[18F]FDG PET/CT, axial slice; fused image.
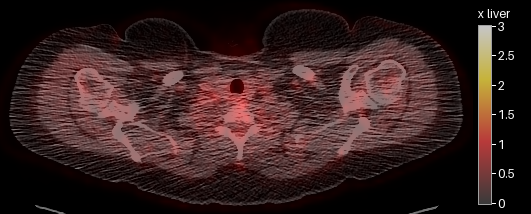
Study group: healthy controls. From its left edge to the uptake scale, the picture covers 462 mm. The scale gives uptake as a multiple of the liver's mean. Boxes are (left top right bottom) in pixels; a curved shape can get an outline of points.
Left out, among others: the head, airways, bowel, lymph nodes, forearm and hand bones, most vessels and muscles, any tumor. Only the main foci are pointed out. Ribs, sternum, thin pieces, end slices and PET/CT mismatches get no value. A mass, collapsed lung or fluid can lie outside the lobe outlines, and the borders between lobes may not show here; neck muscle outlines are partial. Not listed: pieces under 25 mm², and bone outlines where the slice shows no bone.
Level of the lower cervical spine.
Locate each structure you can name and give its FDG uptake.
[{"structure": "left thyroid lobe", "location": "(244 78 254 98)"}, {"structure": "right thyroid lobe", "location": "(217 77 230 98)"}, {"structure": "left deep back muscles (part)", "location": "(245 135 272 162)", "uptake": "mean uptake 0.3 times the liver's"}, {"structure": "right deep back muscles (part)", "location": "(204 137 232 160)", "uptake": "mean uptake 0.3 times the liver's"}, {"structure": "left clavicle", "location": "(293 65 314 80)"}, {"structure": "right clavicle", "location": "(163 71 182 86)"}, {"structure": "left humerus", "location": "(364 60 405 104)", "uptake": "mean uptake 0.4 times the liver's"}, {"structure": "right humerus", "location": "(74 68 113 112)", "uptake": "mean uptake 0.4 times the liver's"}, {"structure": "left scapula", "location": "(338 65 378 154)", "uptake": "mean uptake 0.4 times the liver's"}, {"structure": "right scapula", "location": "(96 99 140 160)", "uptake": "mean uptake 0.4 times the liver's"}, {"structure": "vertebra", "location": "(222 106 254 123) and outline 255,124 261,124 255,126 260,128 244,141 241,146 241,159 236,157 238,156 238,147 235,141 216,131 216,127 224,127 229,129 235,137 243,137", "uptake": "mean uptake 0.8 times the liver's"}]